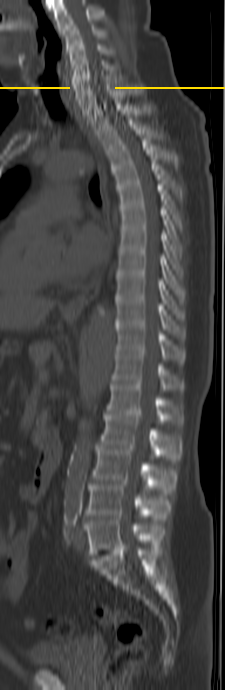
Sagittal CT along the spine; the yellow line, broken over the vertebra, marks the level of the next picture.
Level: C6.
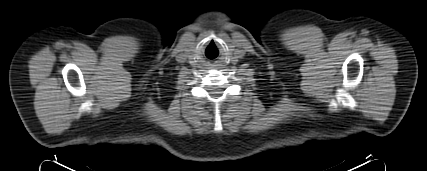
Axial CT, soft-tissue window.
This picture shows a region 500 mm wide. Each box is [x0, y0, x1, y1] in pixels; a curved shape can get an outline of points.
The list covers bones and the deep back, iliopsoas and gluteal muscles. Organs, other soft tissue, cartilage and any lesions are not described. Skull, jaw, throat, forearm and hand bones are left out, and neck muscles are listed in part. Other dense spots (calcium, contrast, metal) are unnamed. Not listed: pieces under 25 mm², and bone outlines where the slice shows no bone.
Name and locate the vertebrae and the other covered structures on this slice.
C6 at [194, 71, 238, 85] and [192, 90, 238, 113] and [189, 81, 195, 84]. The part of C7 is at [215, 114, 221, 130] and [220, 85, 239, 98] and [192, 87, 207, 94]. The left humerus is at [343, 52, 362, 87]. Right humerus at [62, 62, 84, 95]. Left scapula: [338, 91, 354, 106]. Left paraspinal muscles (part): [224, 103, 245, 125]. Right paraspinal muscles (part): [183, 102, 208, 125].